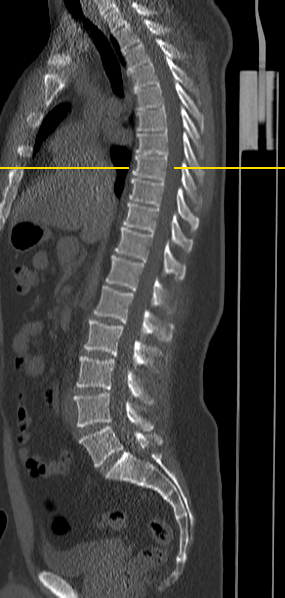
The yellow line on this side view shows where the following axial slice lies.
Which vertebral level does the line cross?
Level: T8.
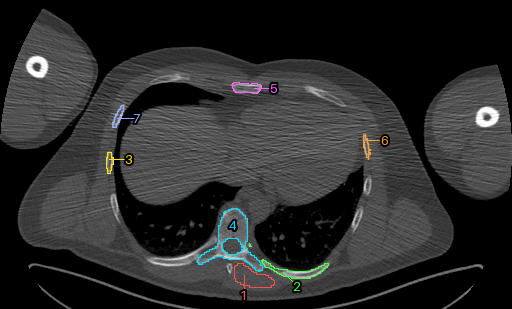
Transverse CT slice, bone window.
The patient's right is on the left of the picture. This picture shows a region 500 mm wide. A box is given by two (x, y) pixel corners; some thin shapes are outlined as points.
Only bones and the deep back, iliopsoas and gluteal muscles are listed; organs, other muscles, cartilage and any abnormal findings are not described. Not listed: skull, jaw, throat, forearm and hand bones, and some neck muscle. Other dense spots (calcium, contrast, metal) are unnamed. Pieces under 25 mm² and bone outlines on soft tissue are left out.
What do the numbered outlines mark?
1: left paraspinal muscles
2: left rib 8
3: right rib 6
4: T8
5: sternum
6: left rib 5
7: right rib 5
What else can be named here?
Part of T7: (226, 263)-(231, 273)
Left rib 4: (322, 92)-(345, 105)
Left rib 6: (363, 175)-(370, 194)
Left rib 7: (352, 208)-(362, 233)
Right rib 4: (149, 74)-(179, 84)
Right rib 7: (111, 194)-(119, 222)
Right rib 8: outline (214, 236) (216, 239) (214, 244) (188, 264) (161, 265) (147, 259) (182, 257) (203, 247)
Left humerus: (474, 106)-(499, 127)
Right humerus: (25, 55)-(49, 78)
Right paraspinal muscles: (188, 260)-(225, 278)